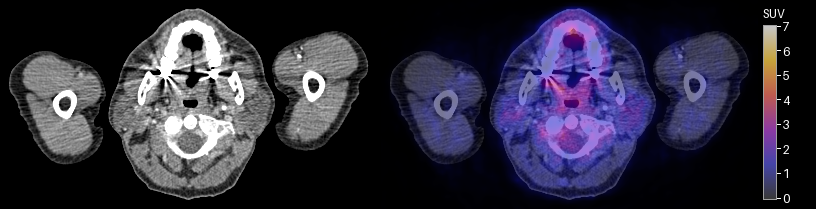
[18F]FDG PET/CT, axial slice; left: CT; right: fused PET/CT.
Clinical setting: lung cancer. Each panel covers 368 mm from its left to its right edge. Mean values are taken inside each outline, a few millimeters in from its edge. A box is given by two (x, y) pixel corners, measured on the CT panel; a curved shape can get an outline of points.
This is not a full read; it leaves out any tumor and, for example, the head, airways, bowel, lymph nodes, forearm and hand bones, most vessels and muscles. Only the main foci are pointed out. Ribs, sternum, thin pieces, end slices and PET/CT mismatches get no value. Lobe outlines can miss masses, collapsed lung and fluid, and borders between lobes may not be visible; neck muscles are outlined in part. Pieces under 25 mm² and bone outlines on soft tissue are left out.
Level of the upper cervical spine.
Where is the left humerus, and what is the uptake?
At (303, 71)-(324, 101); SUVmean 0.6.
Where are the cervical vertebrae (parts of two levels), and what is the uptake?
Outline (200, 115) (230, 122) (233, 134) (225, 132) (219, 135) (215, 144) (199, 157) (182, 157) (170, 146) (170, 142) (185, 155) (193, 155) (210, 138) (200, 127) and (183, 115)-(196, 127) and (165, 116)-(181, 134); SUVmean 2.0.
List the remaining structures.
Right humerus: (53, 90)-(76, 118); SUVmean 0.5